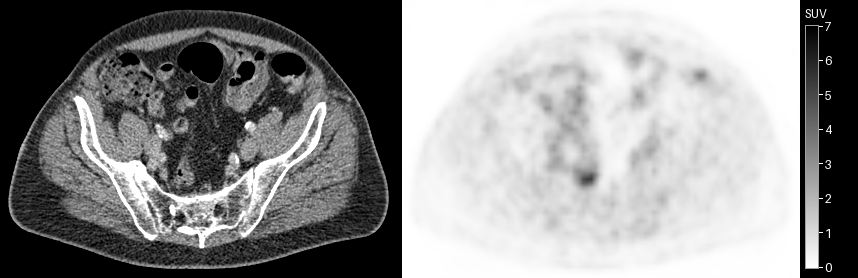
FDG PET/CT, transverse slice; CT on the left, PET in inverted gray scale on the right.
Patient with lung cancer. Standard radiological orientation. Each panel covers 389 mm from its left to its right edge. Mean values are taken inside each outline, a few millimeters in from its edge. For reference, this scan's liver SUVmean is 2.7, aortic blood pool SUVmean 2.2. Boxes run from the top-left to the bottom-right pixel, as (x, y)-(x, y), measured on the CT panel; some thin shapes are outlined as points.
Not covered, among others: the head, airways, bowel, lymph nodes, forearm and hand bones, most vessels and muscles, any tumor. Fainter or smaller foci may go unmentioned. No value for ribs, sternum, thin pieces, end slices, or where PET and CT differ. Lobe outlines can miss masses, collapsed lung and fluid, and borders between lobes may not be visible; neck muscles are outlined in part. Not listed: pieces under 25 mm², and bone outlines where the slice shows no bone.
The slice passes through the pelvis.
Structures:
Left iliac artery: (245, 122)-(255, 132)
Right iliac artery: (156, 125)-(167, 138)
Left iliac vein: (240, 137)-(256, 160); mean SUV 2.1, below the liver
Right iliac vein: (145, 134)-(159, 155); mean SUV 2.2, below the liver
Left paraspinal muscles: (211, 233)-(232, 244)
Right paraspinal muscles: (165, 231)-(195, 244); mean SUV 0.7
Left gluteus maximus: (260, 187)-(347, 233); mean SUV 0.6
Right gluteus maximus: outline (63, 196) (75, 196) (118, 214) (132, 227) (133, 237) (77, 217) (60, 204); mean SUV 0.5
Left gluteus medius: outline (345, 119) (352, 125) (355, 136) (349, 173) (274, 206) (274, 198) (283, 185) (330, 149); mean SUV 0.7
Right gluteus medius: outline (53, 119) (61, 121) (62, 140) (70, 155) (115, 191) (118, 207) (106, 206) (46, 175) (40, 160) (40, 139) (43, 128); mean SUV 0.7
Left gluteus minimus: outline (331, 108) (341, 111) (342, 120) (333, 131) (326, 149) (315, 160) (294, 169) (294, 165) (316, 146) (323, 119); mean SUV 0.7
Right gluteus minimus: outline (66, 108) (72, 108) (75, 113) (79, 141) (102, 175) (86, 166) (69, 147) (63, 121); mean SUV 0.7
Left iliopsoas muscle: (253, 91)-(321, 156); mean SUV 0.8
Right iliopsoas muscle: (91, 99)-(147, 160); mean SUV 0.6
Left iliac bone: outline (320, 102) (326, 104) (326, 113) (318, 141) (309, 153) (284, 173) (258, 223) (249, 233) (242, 235) (243, 219) (251, 201) (251, 173) (260, 162) (284, 153) (302, 135) (311, 113); mean SUV 1.0
Right iliac bone: outline (76, 96) (84, 99) (92, 113) (102, 149) (117, 161) (138, 162) (133, 180) (155, 227) (152, 240) (145, 237) (134, 223) (108, 173) (83, 147); mean SUV 1.0
Sacrum: outline (140, 165) (160, 190) (179, 198) (213, 194) (235, 184) (243, 174) (252, 174) (241, 220) (236, 226) (222, 227) (206, 235) (202, 246) (198, 233) (177, 230) (186, 221) (181, 209) (174, 210) (170, 216) (173, 221) (170, 230) (159, 229) (156, 210) (149, 200) (145, 200) (136, 180) (136, 168); mean SUV 1.1
There is increased uptake outside the named organs at (179, 174)-(191, 183) (SUV up to 5.4 here).